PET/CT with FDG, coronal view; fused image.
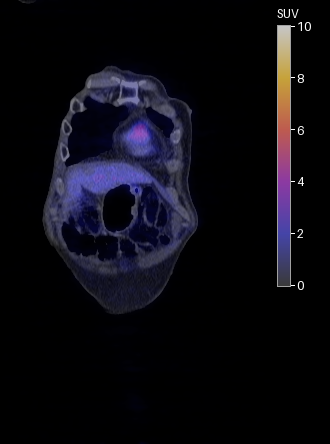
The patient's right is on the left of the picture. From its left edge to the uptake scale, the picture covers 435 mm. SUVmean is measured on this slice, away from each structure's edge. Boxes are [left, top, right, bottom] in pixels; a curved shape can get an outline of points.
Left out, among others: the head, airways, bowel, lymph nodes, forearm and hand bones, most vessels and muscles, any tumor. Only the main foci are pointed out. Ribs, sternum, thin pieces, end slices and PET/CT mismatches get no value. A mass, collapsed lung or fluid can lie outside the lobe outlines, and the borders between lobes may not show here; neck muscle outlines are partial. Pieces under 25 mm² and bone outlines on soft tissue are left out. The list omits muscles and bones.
The plane lies in the front part of the trunk.
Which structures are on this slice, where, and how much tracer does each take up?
The liver is at [62, 163, 151, 211], SUVmean 1.8. Right middle lobe, [67, 111, 123, 162], SUVmean 0.3, well below the liver. Left upper lobe at [147, 109, 171, 136]. The right upper lobe is at [87, 101, 125, 113]. The stomach is at [100, 184, 137, 231], SUVmean 0.2, well below the liver. The right ventricle is at [123, 127, 155, 156], SUVmean 3.1, above the liver.